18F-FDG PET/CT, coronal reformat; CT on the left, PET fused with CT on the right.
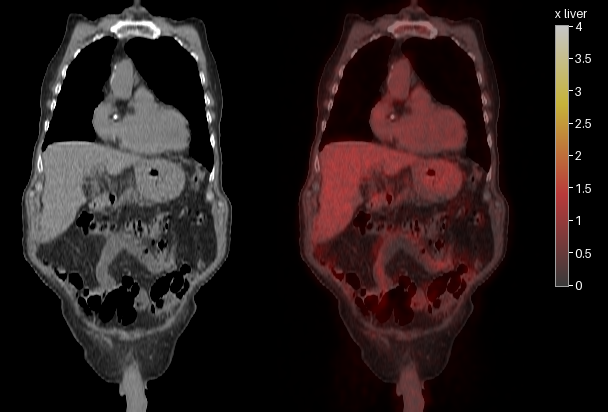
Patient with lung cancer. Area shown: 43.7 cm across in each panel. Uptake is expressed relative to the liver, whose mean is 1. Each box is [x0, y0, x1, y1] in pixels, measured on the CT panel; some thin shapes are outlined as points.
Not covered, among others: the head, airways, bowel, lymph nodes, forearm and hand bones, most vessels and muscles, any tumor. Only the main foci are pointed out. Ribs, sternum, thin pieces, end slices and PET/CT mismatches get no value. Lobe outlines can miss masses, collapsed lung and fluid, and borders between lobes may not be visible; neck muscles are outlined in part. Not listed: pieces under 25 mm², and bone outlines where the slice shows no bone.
The plane lies in the front part of the trunk.
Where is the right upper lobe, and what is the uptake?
At [61, 37, 115, 96]; mean uptake 0.1 times the liver's.
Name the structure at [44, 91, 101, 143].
Right middle lobe, mean uptake 0.2 times the liver's.
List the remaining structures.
Pulmonary artery: [135, 87, 152, 99]; mean uptake 0.7 times the liver's
Portal and splenic vein: [97, 165, 102, 171]
Right lower lobe: [42, 144, 46, 149]
Left ribs: [177, 41, 181, 46] and [192, 53, 197, 61] and [200, 75, 204, 83] and [205, 97, 208, 105] and [206, 112, 211, 121] and [210, 134, 213, 146] and [209, 169, 213, 180]
Myocardium: [148, 109, 190, 152]; mean uptake 0.7 times the liver's
Sternum: [116, 19, 156, 36]
Left upper lobe: [125, 37, 212, 158]; mean uptake 0.1 times the liver's
Stomach: [134, 159, 184, 202]; mean uptake 0.8 times the liver's
Left lower lobe: [199, 159, 212, 171]
Right ventricle: [118, 97, 163, 155]; mean uptake 0.7 times the liver's
Aorta: [110, 62, 132, 99]; mean uptake 0.7 times the liver's
Pancreas: [113, 187, 148, 208]; mean uptake 0.5 times the liver's
Right atrium: [92, 97, 118, 143]; mean uptake 0.8 times the liver's
Right ribs: [94, 34, 101, 40] and [75, 50, 79, 58] and [62, 66, 66, 77] and [56, 84, 60, 93] and [51, 100, 55, 111] and [45, 122, 48, 130] and [38, 156, 41, 171]
Liver: [42, 144, 148, 242]; here 1.0 times the whole liver's mean
Left ventricle: [157, 115, 184, 146]; mean uptake 0.7 times the liver's